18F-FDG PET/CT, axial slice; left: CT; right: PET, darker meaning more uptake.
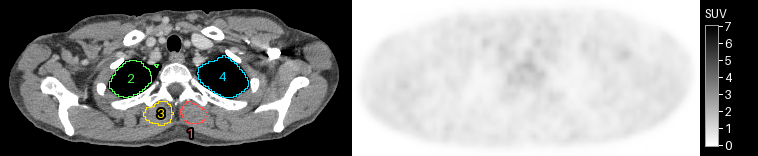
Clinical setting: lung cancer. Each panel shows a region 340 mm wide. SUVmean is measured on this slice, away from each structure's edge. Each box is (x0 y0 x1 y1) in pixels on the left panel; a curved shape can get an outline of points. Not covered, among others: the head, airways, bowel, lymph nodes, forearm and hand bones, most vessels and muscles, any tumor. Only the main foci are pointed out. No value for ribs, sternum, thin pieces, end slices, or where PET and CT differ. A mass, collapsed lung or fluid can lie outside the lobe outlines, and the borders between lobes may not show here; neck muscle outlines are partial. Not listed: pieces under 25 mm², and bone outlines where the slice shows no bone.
The slice passes through the thoracic inlet.
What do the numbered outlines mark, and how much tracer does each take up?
1: left deep back muscles, SUVmean about 0.6
2: right upper lobe, SUVmean about 0.4
3: right deep back muscles, SUVmean about 0.5
4: left upper lobe, SUVmean about 0.4
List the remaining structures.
Left thyroid lobe: (164 26 170 34)
Left clavicle: (201 26 223 39)
Right clavicle: (124 30 145 45)
Left scapula: outline 296,77 304,77 308,83 294,92 282,121 282,129 275,131 277,113 273,110 255,111 279,99; SUVmean about 0.8
Right scapula: (40 77 78 134); SUVmean about 0.9
Vertebrae (parts of two levels): (160 63 190 82) and (146 84 171 105) and (180 86 205 105)
Right ribs: (111 59 122 68) and (97 83 104 94) and outline 155,83 157,85 143,101 124,108 113,105 115,102 143,93
Left ribs: (226 52 239 61) and (250 79 257 90) and outline 194,82 221,98 241,101 244,104 232,109 218,105 205,97